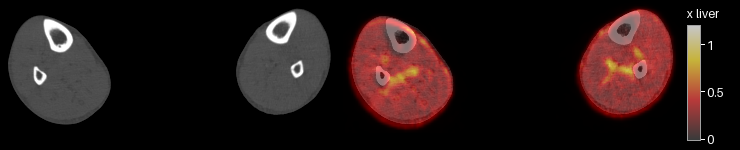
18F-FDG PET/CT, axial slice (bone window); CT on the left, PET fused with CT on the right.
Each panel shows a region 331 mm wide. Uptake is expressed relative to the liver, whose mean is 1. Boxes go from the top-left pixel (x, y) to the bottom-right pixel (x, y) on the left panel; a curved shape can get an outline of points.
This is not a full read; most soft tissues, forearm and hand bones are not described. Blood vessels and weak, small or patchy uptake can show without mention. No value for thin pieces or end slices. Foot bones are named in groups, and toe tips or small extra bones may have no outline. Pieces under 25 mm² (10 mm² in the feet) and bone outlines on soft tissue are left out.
The slice passes through the lower legs.
On this slice:
- Left fibula: (290, 60) to (303, 78)
- Right fibula: (32, 66) to (46, 85)
- Left tibia: (265, 11) to (297, 45); mean uptake 0.1 times the liver's
- Right tibia: (42, 18) to (73, 53); mean uptake 0.1 times the liver's